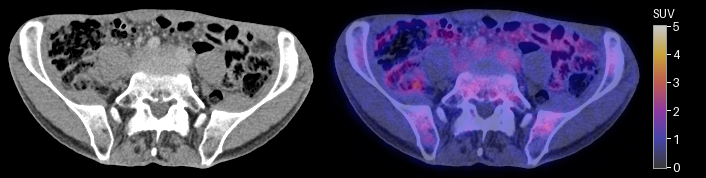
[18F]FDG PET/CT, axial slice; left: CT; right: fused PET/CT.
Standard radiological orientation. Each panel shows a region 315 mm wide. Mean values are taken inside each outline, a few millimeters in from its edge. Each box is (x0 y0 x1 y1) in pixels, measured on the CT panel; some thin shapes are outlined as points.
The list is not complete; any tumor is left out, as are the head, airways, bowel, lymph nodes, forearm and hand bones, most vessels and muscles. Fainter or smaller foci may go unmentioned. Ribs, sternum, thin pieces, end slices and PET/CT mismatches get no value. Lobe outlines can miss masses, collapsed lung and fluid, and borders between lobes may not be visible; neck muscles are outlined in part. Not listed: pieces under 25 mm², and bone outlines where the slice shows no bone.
Pelvis.
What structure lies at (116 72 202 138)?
Vertebra, mean SUV 1.5.
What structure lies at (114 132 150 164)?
Right paraspinal muscles, mean SUV 0.6.
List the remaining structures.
Left iliac artery: (176 48 192 65)
Left iliac bone: outline 280,31 289,32 293,37 295,78 284,90 237,122 212,162 202,164 199,146 213,112 246,111 276,84 280,68 277,41; mean SUV 1.3
Left iliac vein: (151 46 176 58)
Sacrum: (194 114 206 127) and (110 108 119 122)
Right iliac artery: (147 37 159 48)
Right iliopsoas muscle: (96 45 130 85) and outline 46,57 66,88 93,89 98,92 98,101 77,101 65,93 46,70; mean SUV 0.9
Right iliac bone: outline 31,20 41,20 42,23 39,53 50,81 77,105 99,105 104,109 113,139 109,158 104,161 100,161 91,145 90,134 79,115 26,67 20,47 20,31; mean SUV 1.3
Right gluteus medius: outline 14,62 21,63 46,91 75,115 86,129 86,139 77,139 66,133 37,107 17,79; mean SUV 0.7
Right iliac vein: (133 48 147 64)
Left paraspinal muscles: (162 137 195 164); mean SUV 0.6
Left iliacus muscle: outline 274,59 278,59 278,74 275,84 263,98 235,110 220,107 220,102 228,95 252,94 261,88 270,76; mean SUV 0.9
Left psoas muscle: (196 52 226 85); mean SUV 0.8
Left gluteus medius: outline 304,71 307,72 307,82 296,101 249,141 238,147 228,147 230,135 251,115 286,92; mean SUV 0.7